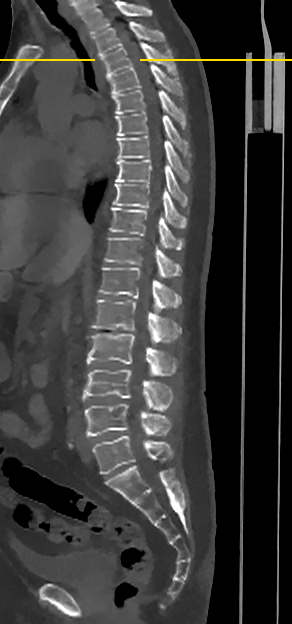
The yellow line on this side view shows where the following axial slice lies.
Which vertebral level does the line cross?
Level: T3.
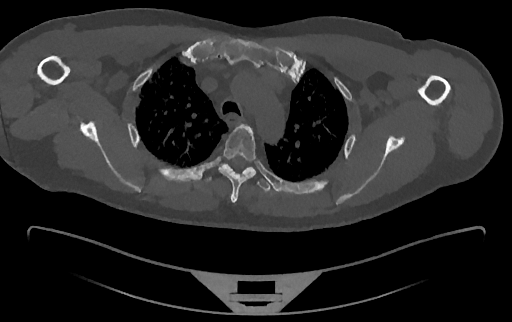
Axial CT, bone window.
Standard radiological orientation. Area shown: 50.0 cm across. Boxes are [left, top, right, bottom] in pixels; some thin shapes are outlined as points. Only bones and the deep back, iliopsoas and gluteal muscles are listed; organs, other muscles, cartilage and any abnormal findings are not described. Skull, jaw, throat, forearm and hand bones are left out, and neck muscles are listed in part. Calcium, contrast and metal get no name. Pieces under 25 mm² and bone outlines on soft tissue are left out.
T3 vertebra: [222, 126, 255, 160] and outline 219,168 234,172 241,177 251,175 238,186 237,197 234,202 230,200 233,190 232,183 228,177 219,171. The part of T4 is at [256, 178, 269, 191] and [242, 168, 254, 174] and [221, 164, 231, 171] and [204, 175, 212, 182]. Left 1st rib at [273, 48, 306, 82]. The left 2nd rib is at [334, 76, 351, 98]. Left 3rd rib at [345, 135, 354, 159]. Left 4th rib: outline 257,161 276,177 291,183 327,183 316,191 299,194 276,190 257,169. Right 1st rib at [181, 40, 209, 65]. Right 2nd rib: [132, 67, 151, 89]. Right 3rd rib at [127, 123, 140, 148]. The right 4th rib is at outline 220,155 220,161 205,169 199,178 169,179 158,171 198,167 214,161. Sternum at [217, 38, 272, 67]. The left humerus is at [419, 75, 450, 105]. Right humerus: [37, 55, 69, 85]. The left scapula is at outline 391,135 404,137 400,147 387,155 378,173 358,193 338,203 342,195 357,191 371,175 375,174 381,165. Right scapula: outline 83,121 94,123 100,145 112,167 124,180 139,186 139,191 124,183 110,170 100,149 81,133. The left deep back muscles are at [241, 183, 271, 206]. Right deep back muscles at [197, 178, 230, 200].